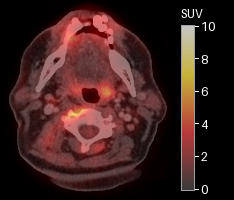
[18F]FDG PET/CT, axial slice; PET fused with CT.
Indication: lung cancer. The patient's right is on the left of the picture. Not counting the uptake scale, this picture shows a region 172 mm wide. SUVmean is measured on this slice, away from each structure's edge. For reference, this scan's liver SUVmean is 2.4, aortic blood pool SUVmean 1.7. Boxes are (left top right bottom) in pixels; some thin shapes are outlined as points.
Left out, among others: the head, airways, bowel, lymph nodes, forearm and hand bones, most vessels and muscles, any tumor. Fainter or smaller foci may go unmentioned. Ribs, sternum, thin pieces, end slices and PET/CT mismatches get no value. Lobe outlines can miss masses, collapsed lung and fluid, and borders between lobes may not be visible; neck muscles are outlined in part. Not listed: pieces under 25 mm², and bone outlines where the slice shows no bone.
Level of the upper cervical spine.
[{"structure": "cervical vertebra", "location": "(62 110 114 151)"}]
There is a focus of increased uptake at the edge of the spine (SUV up to 6.3 here), at (63 105 89 119). Focal uptake at the level of the upper neck, left of the midline, in front of the spine, at (99 84 113 98): SUV up to 5.7 here. A focus of increased uptake lies at the level of the upper neck, over 4 cm in front of the spine, at (63 21 81 45); SUV up to 4.4 here. A focus of increased uptake lies at the level of the upper neck, right of the midline, in front of the spine, at (73 86 82 94); SUV up to 4.1 here. Uptake next to a vertebra can come from degenerative change or muscle, though infection, inflammation or a tumor can look alike.